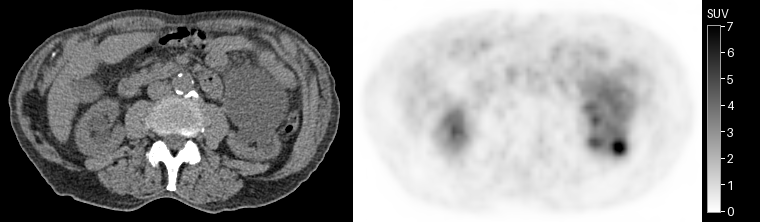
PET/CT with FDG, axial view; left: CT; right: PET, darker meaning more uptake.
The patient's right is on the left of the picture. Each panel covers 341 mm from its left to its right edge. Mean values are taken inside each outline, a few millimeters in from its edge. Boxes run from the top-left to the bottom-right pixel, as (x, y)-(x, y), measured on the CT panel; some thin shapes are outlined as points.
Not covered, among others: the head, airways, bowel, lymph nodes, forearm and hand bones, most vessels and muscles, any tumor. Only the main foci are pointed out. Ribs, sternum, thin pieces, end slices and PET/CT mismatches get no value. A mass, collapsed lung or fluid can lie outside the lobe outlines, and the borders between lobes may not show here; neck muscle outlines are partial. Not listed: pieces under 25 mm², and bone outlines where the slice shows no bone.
Abdominal level.
| Structure | Location | Uptake |
|---|---|---|
| gallbladder | (79, 79)-(98, 94) | - |
| left kidney | (228, 125)-(279, 159) | SUVmean 4.2 |
| right kidney | (75, 106)-(122, 153) | SUVmean 2.9 |
| liver | outline (134, 32) (153, 32) (155, 38) (119, 61) (99, 61) (91, 73) (79, 80) (79, 87) (87, 94) (76, 103) (67, 139) (60, 141) (52, 133) (48, 118) (49, 89) (57, 75) (80, 43) (90, 42) (98, 46) (112, 35) | SUVmean 1.3 |
| pancreas | (142, 63)-(171, 78) | SUVmean 1.9 |
| aorta | (172, 74)-(193, 91) | SUVmean 1.5 |
| inferior vena cava | (148, 82)-(170, 98) | SUVmean 1.1 |
| left deep back muscles | (180, 160)-(238, 201) | SUVmean 0.7 |
| right deep back muscles | (103, 157)-(162, 196) | SUVmean 0.7 |
| left psoas | (205, 105)-(225, 145) | SUVmean 0.7 |
| right psoas | (125, 102)-(148, 139) | SUVmean 0.6 |
| vertebrae (parts of two levels) | (151, 100)-(195, 130) and (184, 131)-(191, 134) and (186, 141)-(199, 162) and (147, 142)-(162, 164) and outline (163, 145) (173, 159) (185, 148) (191, 151) (193, 157) (192, 163) (183, 161) (177, 167) (174, 190) (168, 188) (169, 172) (166, 165) (162, 161) (154, 164) (153, 156) | SUVmean 0.9 |
Increased uptake in or close to the left kidney lies at (237, 138)-(249, 146), (239, 115)-(247, 125) and (256, 136)-(273, 155); highest among them: peak above SUV 7, the top of the scale. On PET there is increased uptake at (98, 124)-(108, 137), in or next to the right kidney (peak SUV 4.8 in this picture).